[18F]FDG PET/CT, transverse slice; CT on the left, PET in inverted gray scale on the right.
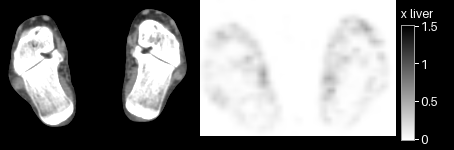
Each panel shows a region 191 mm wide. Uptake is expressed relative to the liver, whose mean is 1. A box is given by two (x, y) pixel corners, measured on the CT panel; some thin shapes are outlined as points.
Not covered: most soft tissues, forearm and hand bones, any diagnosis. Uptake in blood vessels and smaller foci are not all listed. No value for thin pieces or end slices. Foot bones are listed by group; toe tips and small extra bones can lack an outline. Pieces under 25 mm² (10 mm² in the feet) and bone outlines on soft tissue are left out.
The slice passes through the ankles or feet.
| Structure | Location | Uptake |
|---|---|---|
| left tarsal bones | (126, 20)-(179, 118) | mean uptake 0.1 times the liver's |
| right tarsal bones | (14, 27)-(72, 123) | mean uptake 0.1 times the liver's |